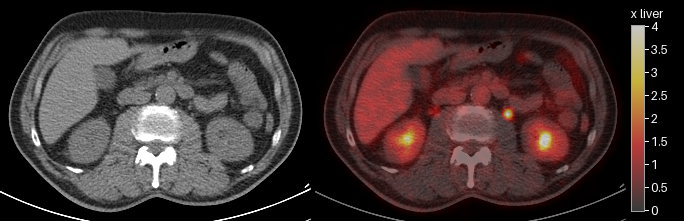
18F-FDG PET/CT, axial view; CT on the left, PET fused with CT on the right.
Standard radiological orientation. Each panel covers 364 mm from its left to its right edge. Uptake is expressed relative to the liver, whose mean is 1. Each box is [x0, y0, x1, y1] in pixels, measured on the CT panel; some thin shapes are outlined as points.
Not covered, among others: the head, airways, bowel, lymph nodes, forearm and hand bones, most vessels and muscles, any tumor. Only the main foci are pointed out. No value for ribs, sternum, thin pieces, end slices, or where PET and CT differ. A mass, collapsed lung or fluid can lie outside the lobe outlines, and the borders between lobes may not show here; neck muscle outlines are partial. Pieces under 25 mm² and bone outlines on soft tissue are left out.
Abdomen.
Gallbladder, [94, 66, 115, 88], mean uptake 0.4 times the liver's. The left kidney is at [206, 118, 252, 159], mean uptake 1.8 times the liver's. The right kidney is at [69, 119, 109, 162], mean uptake 1.7 times the liver's. Liver, [39, 37, 151, 143], here 1.0 times the whole liver's mean. The pancreas is at [137, 77, 161, 88]. Stomach [138, 40, 196, 67]: mean uptake 0.4 times the liver's. The aorta is at [154, 85, 175, 103], mean uptake 1.0 times the liver's. Inferior vena cava at [131, 91, 150, 103]. Left deep back muscles [161, 159, 224, 193]: mean uptake 0.3 times the liver's. The right deep back muscles are at [81, 160, 150, 196], mean uptake 0.3 times the liver's. Left psoas [182, 116, 199, 149]: mean uptake 0.2 times the liver's. Right psoas [112, 113, 131, 149]: mean uptake 0.3 times the liver's. Vertebrae (parts of two levels): [142, 106, 173, 117] and [135, 147, 145, 162] and [168, 148, 175, 160] and outline 165,151 168,152 171,163 163,161 159,164 158,184 153,186 153,165 149,162 143,164 143,155 147,152 157,158. Right ribs at [32, 129, 38, 145] and [66, 167, 81, 172]. Left ribs at [273, 132, 280, 143] and [242, 166, 252, 172].
Increased uptake in or close to the left kidney lies at [222, 131, 236, 150]; peak over 4 x liver, where the scale ends. On PET there is increased uptake at [83, 130, 99, 146], in or next to the right kidney (peak uptake 3.8 times the liver's mean).
There is increased uptake at [188, 109, 196, 117] (peak over 4 x liver, where the scale ends).